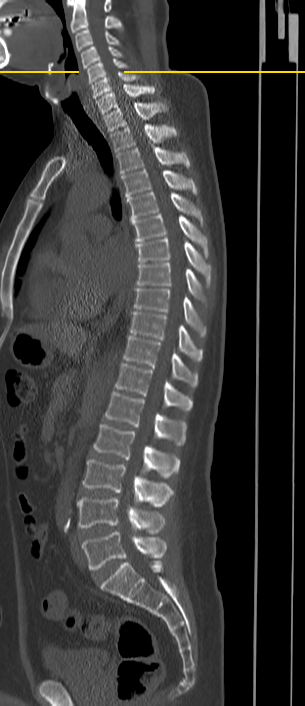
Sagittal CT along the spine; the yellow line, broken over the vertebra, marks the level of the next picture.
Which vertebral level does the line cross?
The line crosses the C5 vertebral body.
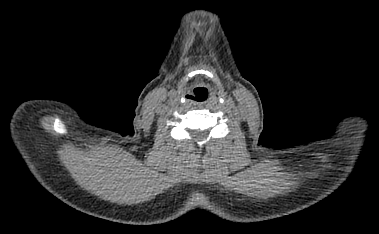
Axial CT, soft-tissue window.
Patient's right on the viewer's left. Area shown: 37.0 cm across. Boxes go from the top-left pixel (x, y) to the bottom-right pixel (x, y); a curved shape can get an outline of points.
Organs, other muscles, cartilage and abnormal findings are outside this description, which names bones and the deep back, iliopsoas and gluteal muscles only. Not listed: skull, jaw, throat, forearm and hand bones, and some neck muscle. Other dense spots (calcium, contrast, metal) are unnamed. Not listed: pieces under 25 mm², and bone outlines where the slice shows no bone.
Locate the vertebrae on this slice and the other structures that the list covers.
C5: (168, 111) to (222, 139) and (211, 129) to (227, 136). Part of C6: (211, 123) to (226, 131). Right clavicle: (55, 119) to (65, 132).